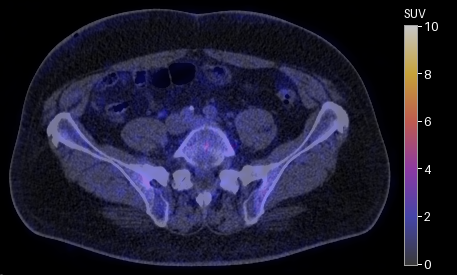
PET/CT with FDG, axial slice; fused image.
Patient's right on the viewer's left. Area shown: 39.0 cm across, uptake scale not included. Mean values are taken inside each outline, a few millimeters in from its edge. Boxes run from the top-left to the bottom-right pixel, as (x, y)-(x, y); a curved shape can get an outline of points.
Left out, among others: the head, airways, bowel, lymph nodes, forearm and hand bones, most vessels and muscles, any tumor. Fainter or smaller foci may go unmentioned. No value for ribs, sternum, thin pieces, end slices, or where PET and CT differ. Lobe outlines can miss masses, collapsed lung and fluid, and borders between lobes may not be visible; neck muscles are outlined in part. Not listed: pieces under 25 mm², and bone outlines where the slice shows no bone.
Pelvis.
Left common iliac artery at (203, 106)-(218, 119). Right common iliac artery: (180, 106)-(193, 117). Left common iliac vein at (185, 115)-(215, 127). Right common iliac vein, (165, 114)-(184, 134), mean SUV 1.1. The left paraspinal muscles are at (211, 197)-(239, 231), mean SUV 0.7. Right paraspinal muscles, (171, 192)-(199, 230), mean SUV 0.9. Left gluteus maximus (271, 206)-(302, 224): mean SUV 0.5. Right gluteus maximus (99, 208)-(144, 230): mean SUV 0.5. Left gluteus medius, (271, 135)-(339, 202), mean SUV 0.8. Right gluteus medius, (57, 149)-(141, 205), mean SUV 0.8. Left psoas muscle, (234, 109)-(273, 147), mean SUV 1.0. Left iliacus muscle outline (311, 112) (315, 112) (315, 119) (301, 144) (278, 159) (266, 160) (266, 155) (299, 133): mean SUV 0.8. Right psoas muscle, (123, 118)-(164, 150), mean SUV 0.8. Right iliacus muscle at (100, 145)-(138, 160). Left iliac bone outline (326, 100) (332, 100) (345, 110) (348, 126) (342, 132) (336, 130) (325, 141) (293, 159) (266, 197) (262, 215) (254, 224) (247, 225) (244, 202) (263, 184) (264, 168) (270, 163) (280, 162) (301, 146): mean SUV 1.4. The right iliac bone is at outline (60, 111) (70, 114) (77, 129) (98, 150) (142, 168) (148, 184) (168, 203) (167, 222) (163, 227) (152, 221) (140, 194) (113, 164) (62, 142) (55, 146) (46, 128), mean SUV 1.5. The sacrum is at (221, 165)-(262, 185) and (143, 165)-(168, 185) and (172, 171)-(188, 185) and (197, 193)-(211, 204), mean SUV 1.2. The vertebra is at (175, 127)-(234, 166) and (178, 180)-(191, 189) and (221, 182)-(229, 190), mean SUV 1.9.